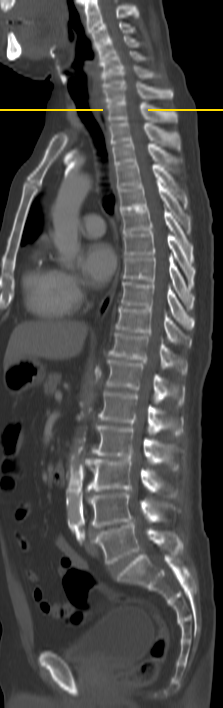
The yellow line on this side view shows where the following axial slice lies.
The line crosses the T1 vertebral body.
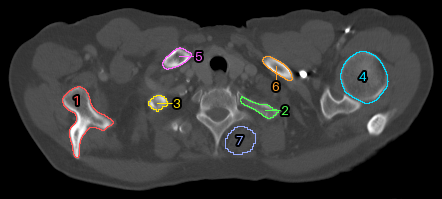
CT, axial slice, bone window.
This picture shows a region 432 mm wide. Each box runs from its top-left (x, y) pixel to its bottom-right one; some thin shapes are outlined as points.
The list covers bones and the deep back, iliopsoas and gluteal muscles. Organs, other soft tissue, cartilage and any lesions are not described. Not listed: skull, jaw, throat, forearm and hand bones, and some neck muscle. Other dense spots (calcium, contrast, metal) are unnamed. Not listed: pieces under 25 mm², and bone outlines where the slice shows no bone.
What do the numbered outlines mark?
1: right scapula
2: left 1st rib
3: right 1st rib
4: left humerus
5: right clavicle
6: left clavicle
7: left deep back muscles
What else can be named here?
T1 vertebra: (196, 89) to (252, 145)
Part of T2: (179, 123) to (190, 132)
Right 2nd rib: (171, 120) to (180, 129)
Left scapula: (320, 87) to (363, 118) and (366, 110) to (394, 135)
Right deep back muscles: (183, 126) to (210, 152)